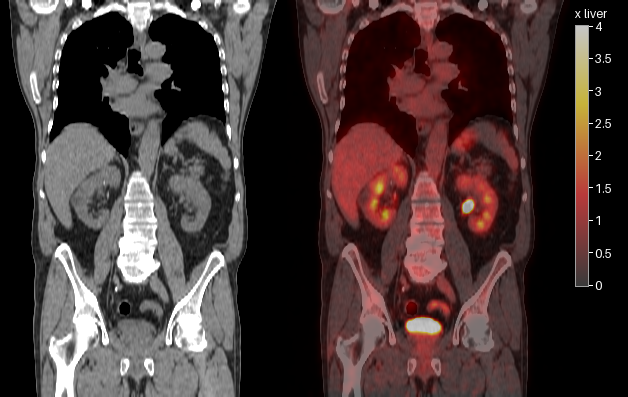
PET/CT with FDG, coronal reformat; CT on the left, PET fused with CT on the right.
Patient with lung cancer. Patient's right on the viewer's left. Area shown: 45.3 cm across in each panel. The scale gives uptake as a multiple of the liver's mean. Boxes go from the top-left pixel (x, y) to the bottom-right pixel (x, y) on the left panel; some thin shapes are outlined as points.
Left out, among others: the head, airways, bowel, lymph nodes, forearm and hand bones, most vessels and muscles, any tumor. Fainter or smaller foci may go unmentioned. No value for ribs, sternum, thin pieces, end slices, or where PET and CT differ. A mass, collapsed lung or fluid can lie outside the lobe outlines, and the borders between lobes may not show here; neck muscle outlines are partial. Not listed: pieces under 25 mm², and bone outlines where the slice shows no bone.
The plane lies in the middle of the trunk.
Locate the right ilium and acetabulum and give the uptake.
Outline (60, 244) (66, 244) (69, 247) (77, 277) (95, 297) (108, 343) (102, 343) (102, 334) (99, 330) (89, 327) (88, 324) (75, 324) (73, 321) (73, 316) (76, 312) (73, 284) (65, 271) (65, 266) (62, 265) (61, 259) (55, 255); mean uptake 0.6 times the liver's.
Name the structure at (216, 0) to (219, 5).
Left scapula.
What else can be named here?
Right humerus: (31, 0) to (58, 15); mean uptake 0.2 times the liver's
Left adrenal gland: (163, 163) to (169, 171)
Left iliopsoas: outline (157, 200) (160, 200) (165, 209) (168, 227) (179, 247) (183, 280) (189, 280) (191, 272) (194, 271) (198, 263) (206, 263) (201, 277) (198, 278) (192, 290) (189, 290) (182, 299) (174, 299) (161, 265) (158, 219) (155, 215) (155, 203) and (198, 359) to (205, 371); mean uptake 0.3 times the liver's
Right scapula: (30, 72) to (39, 102) and (65, 0) to (71, 5)
Left clavicle: (192, 0) to (199, 8)
Left humerus: (233, 0) to (248, 12)
Left atrium: (118, 91) to (153, 118); mean uptake 0.8 times the liver's
Right clavicle: (83, 0) to (90, 8)
Left iliac vein: (150, 275) to (168, 302); mean uptake 0.9 times the liver's
Left gluteus minimus: (202, 281) to (218, 333); mean uptake 0.2 times the liver's
Liver: (45, 122) to (115, 227); mean uptake on this slice 1.1 times the whole liver's mean
Urinary bladder: (118, 319) to (153, 333); peak over 4 x liver, where the scale ends
Right gluteus minimus: (54, 281) to (75, 333); mean uptake 0.3 times the liver's
Portal and splenic vein: (183, 163) to (187, 165)
Right kidney: (72, 166) to (119, 227); mean uptake 1.6 times the liver's
Stomach: (165, 147) to (177, 155)
Right middle lobe: (55, 91) to (108, 118); mean uptake 0.3 times the liver's
Right femur: (49, 322) to (97, 396); mean uptake 0.3 times the liver's
Pancreas: (183, 166) to (203, 177)
Spleen: outline (186, 122) (203, 122) (209, 133) (215, 134) (221, 146) (226, 147) (229, 162) (231, 163) (229, 168) (223, 168) (215, 155) (210, 155) (204, 149) (200, 149) (193, 140) (188, 140) (187, 137) (176, 140) (173, 146) (166, 146) (165, 149) (167, 141) (173, 138) (176, 131) (182, 128)
Right adrenal gland: (115, 156) to (119, 162)
Right lower lobe: outline (105, 106) (109, 106) (112, 113) (119, 113) (120, 116) (124, 116) (127, 119) (129, 143) (125, 155) (111, 143) (108, 137) (105, 137) (99, 125) (92, 124) (91, 121) (68, 121) (67, 124) (63, 124) (59, 128) (55, 137) (50, 137) (55, 116) (56, 119) (64, 119) (65, 116) (74, 116) (75, 113) (87, 113) (88, 109) (104, 109); mean uptake 0.4 times the liver's
Left pubic bone: (144, 356) to (153, 374)
Left upper lobe: (150, 13) to (223, 105); mean uptake 0.3 times the liver's
Left kidney: (169, 175) to (211, 230); mean uptake 1.4 times the liver's
Left ilium and acetabulum: outline (211, 253) (220, 253) (223, 256) (223, 265) (211, 275) (204, 288) (199, 306) (201, 321) (198, 324) (194, 324) (193, 321) (187, 321) (183, 327) (173, 327) (171, 343) (166, 343) (166, 331) (175, 306) (184, 297) (188, 296) (199, 278) (202, 277); mean uptake 0.5 times the liver's
Left ribs: (151, 3) to (185, 18) and (199, 22) to (206, 27) and (214, 34) to (219, 43) and (219, 50) to (224, 58) and (221, 66) to (226, 74) and (222, 84) to (227, 93) and (224, 100) to (228, 112) and (227, 125) to (230, 140) and (234, 159) to (237, 168) and (236, 194) to (239, 199)
Left lower lobe: outline (159, 97) (162, 97) (163, 100) (172, 100) (173, 103) (222, 106) (225, 121) (217, 118) (216, 115) (209, 115) (208, 112) (197, 112) (196, 115) (189, 115) (188, 118) (183, 118) (177, 125) (176, 130) (172, 131) (171, 137) (167, 137) (162, 143) (163, 122) (169, 113) (163, 108); mean uptake 0.3 times the liver's
Pulmonary artery: (104, 75) to (135, 96) and (147, 66) to (170, 80); mean uptake 0.8 times the liver's
Aorta: (139, 122) to (159, 174) and (146, 41) to (165, 55); mean uptake 0.8 times the liver's
Left femur: (175, 319) to (206, 352); mean uptake 0.1 times the liver's
Vertebrae (parts of 8 levels): (128, 3) to (149, 18) and (132, 19) to (146, 30) and (136, 172) to (139, 177) and (125, 178) to (151, 199) and (124, 203) to (155, 221) and (122, 225) to (156, 243) and (119, 241) to (154, 265) and (118, 263) to (150, 280); mean uptake 0.9 times the liver's
Right iliopsoas: outline (116, 200) (119, 200) (121, 206) (116, 249) (108, 271) (100, 281) (98, 290) (96, 293) (92, 293) (91, 290) (85, 287) (79, 277) (76, 263) (80, 263) (80, 268) (87, 275) (95, 274) (95, 250) (103, 225) (108, 221) (112, 206); mean uptake 0.4 times the liver's
Right gluteus medius: (42, 259) to (65, 340); mean uptake 0.3 times the liver's
Right ribs: (95, 3) to (129, 18) and (73, 22) to (80, 27) and (61, 34) to (66, 43) and (55, 50) to (60, 58) and (53, 66) to (58, 74) and (53, 81) to (58, 90) and (53, 97) to (57, 108) and (48, 122) to (52, 133) and (42, 150) to (44, 162) and (40, 191) to (43, 196)
Right iliac vein: (114, 278) to (117, 280)
Left gluteus medius: (214, 269) to (231, 333); mean uptake 0.2 times the liver's
Right pubic bone: (120, 359) to (128, 374)
Right upper lobe: (59, 13) to (132, 99); mean uptake 0.3 times the liver's
On PET there is increased uptake at (174, 200) to (187, 212), (191, 219) to (195, 227) and (198, 197) to (202, 202), in or next to the left kidney (highest among them: peak over 4 x liver, where the scale ends). On PET there is increased uptake at (84, 200) to (89, 208), (88, 181) to (96, 193) and (95, 209) to (101, 218), in or next to the right kidney (highest among them: peak uptake 3.2 times the liver's mean).